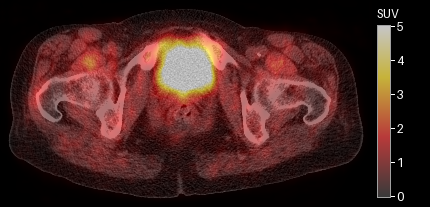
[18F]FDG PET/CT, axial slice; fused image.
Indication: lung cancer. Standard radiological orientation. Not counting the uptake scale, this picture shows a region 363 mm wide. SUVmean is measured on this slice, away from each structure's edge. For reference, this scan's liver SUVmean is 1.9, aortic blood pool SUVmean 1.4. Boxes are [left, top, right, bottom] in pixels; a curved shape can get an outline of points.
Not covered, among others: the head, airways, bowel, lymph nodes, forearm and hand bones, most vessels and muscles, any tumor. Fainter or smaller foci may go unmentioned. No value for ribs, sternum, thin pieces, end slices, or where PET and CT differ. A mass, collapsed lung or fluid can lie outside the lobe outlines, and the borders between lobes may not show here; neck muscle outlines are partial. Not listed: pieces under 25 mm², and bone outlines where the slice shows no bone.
The slice passes through the pelvis.
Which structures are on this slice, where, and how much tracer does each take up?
Bladder [155, 39, 214, 91]: peak above the display maximum of SUV 5. Left femoral artery: [256, 45, 266, 56]. Right femoral artery at [102, 44, 112, 52]. Left femoral vein at [245, 47, 255, 58]. The right femoral vein is at [112, 45, 121, 56]. Left gluteus maximus, [198, 127, 317, 178], mean SUV 0.8. Right gluteus maximus [44, 124, 157, 178]: mean SUV 0.8. The left iliopsoas muscle is at [266, 53, 297, 75], mean SUV 1.8. Right iliopsoas muscle [78, 48, 104, 66]: mean SUV 2.1. Left acetabulum and ischium [241, 90, 269, 146]: mean SUV 1.2. Left pubis [196, 36, 235, 69]: mean SUV 2.3. Right acetabulum, superior pubic ramus and ischium outline 153,42 163,44 154,66 141,69 136,64 126,74 120,130 115,137 102,137 101,121 96,111 105,102 118,100 121,92 119,71: mean SUV 1.4. The left femur is at [253, 75, 330, 124], mean SUV 0.8. The right femur is at [36, 70, 112, 121], mean SUV 0.9.